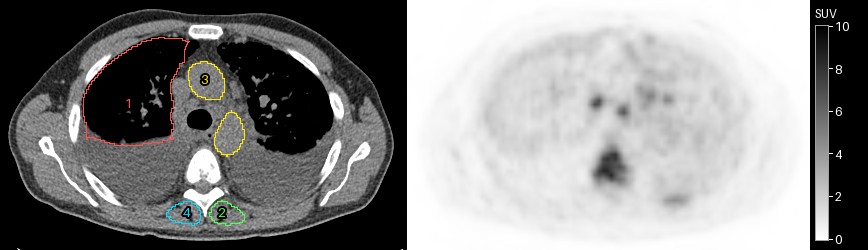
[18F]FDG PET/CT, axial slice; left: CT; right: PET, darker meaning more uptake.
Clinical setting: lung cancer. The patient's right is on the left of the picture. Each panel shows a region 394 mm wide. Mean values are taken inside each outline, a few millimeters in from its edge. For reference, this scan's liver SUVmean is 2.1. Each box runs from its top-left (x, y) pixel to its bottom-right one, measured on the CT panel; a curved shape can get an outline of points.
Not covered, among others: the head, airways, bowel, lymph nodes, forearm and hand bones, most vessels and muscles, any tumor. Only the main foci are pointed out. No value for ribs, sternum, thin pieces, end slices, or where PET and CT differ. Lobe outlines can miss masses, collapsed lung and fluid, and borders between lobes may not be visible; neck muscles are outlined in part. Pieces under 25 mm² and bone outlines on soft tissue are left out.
Thoracic level.
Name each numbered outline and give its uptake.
1: right upper lobe, SUVmean 1.6, below the liver
2: left deep back muscles, SUVmean 1.0
3: aorta, SUVmean 1.6, below the liver
4: right deep back muscles, SUVmean 0.9
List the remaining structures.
Left scapula: outline (364, 142) (369, 145) (366, 156) (350, 165) (344, 183) (322, 203) (326, 194) (342, 182) (347, 172) (349, 159)
Right scapula: outline (45, 136) (50, 139) (67, 176) (87, 193) (95, 204) (68, 181) (58, 161) (43, 152) (39, 141)
Sternum: (189, 24) to (221, 38)
Vertebra: (187, 149) to (218, 182) and (183, 191) to (223, 214); overlapped by the focus
Right ribs: (86, 57) to (108, 83) and (69, 106) to (79, 142) and outline (86, 172) (107, 187) (120, 205) (104, 199) (89, 182)
Left ribs: (289, 50) to (319, 76) and (329, 93) to (342, 119) and (320, 143) to (339, 183)
A focus of increased uptake lies at the edge of the spine, at (184, 138) to (224, 187); peak SUV 8.5 in this picture. Focal uptake in the chest, near the midline, next to the aorta, at (181, 93) to (200, 112): peak SUV 7.0 in this picture. There is a focus of increased uptake in the chest, near the midline, next to the aorta (peak SUV 6.4 in this picture), at (208, 105) to (221, 121). There is a focus of increased uptake in the chest, left of the midline (peak SUV 4.8 in this picture), at (230, 84) to (267, 109). A focus of increased uptake lies in the chest, left of the midline, at (256, 193) to (280, 205); peak SUV 4.3 in this picture. There is a focus of increased uptake in the left lung field (peak SUV 3.1 in this picture), at (238, 70) to (245, 73).